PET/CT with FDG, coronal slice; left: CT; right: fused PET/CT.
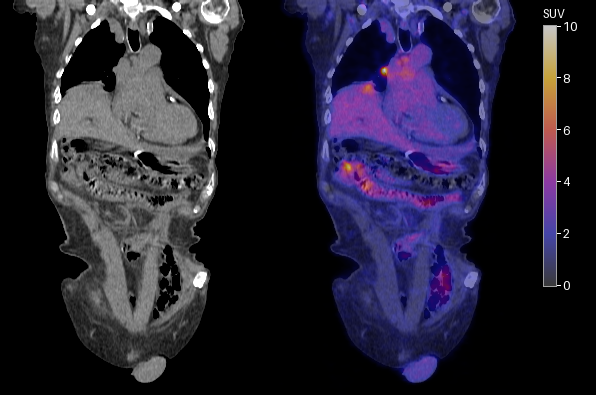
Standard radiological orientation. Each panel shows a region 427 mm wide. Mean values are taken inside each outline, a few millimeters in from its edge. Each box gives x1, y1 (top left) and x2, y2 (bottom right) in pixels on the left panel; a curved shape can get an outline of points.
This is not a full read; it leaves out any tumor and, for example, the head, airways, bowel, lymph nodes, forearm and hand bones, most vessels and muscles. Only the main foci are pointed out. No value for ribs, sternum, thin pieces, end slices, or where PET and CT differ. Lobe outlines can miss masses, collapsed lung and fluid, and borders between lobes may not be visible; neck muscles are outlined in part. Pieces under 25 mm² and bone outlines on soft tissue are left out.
The plane lies in the front part of the trunk.
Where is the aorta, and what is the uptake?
At x1=122 y1=84 x2=144 y2=111 and x1=139 y1=46 x2=160 y2=67; SUVmean 3.2.
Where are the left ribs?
At x1=156 y1=7 x2=169 y2=18 and x1=183 y1=30 x2=190 y2=38 and x1=196 y1=44 x2=202 y2=52 and x1=202 y1=60 x2=207 y2=69 and x1=208 y1=81 x2=212 y2=92 and x1=208 y1=105 x2=212 y2=118 and x1=208 y1=140 x2=213 y2=152 and x1=207 y1=176 x2=212 y2=194.
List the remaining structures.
Left clavicle: x1=172 y1=4 x2=179 y2=11
Right ventricle: outline 153,100 162,100 164,102 155,111 158,124 170,137 182,140 180,143 148,141 147,139 139,138 133,131 132,126 135,119 146,118 155,110; SUVmean 2.7
Left ilium: x1=194 y1=272 x2=206 y2=287
Left ventricle: x1=169 y1=111 x2=194 y2=136; SUVmean 2.2
Pulmonary artery: x1=143 y1=70 x2=162 y2=99; SUVmean 3.2
Right clavicle: x1=86 y1=5 x2=94 y2=15
Right atrium: x1=112 y1=97 x2=134 y2=127; SUVmean 2.6
Left upper lobe: x1=149 y1=18 x2=209 y2=139; SUVmean 0.6
Vertebrae (parts of two levels): x1=110 y1=0 x2=136 y2=6 and x1=125 y1=5 x2=140 y2=17
Right upper lobe: x1=60 y1=21 x2=124 y2=90; SUVmean 0.7
Left humerus: x1=201 y1=0 x2=228 y2=24; SUVmean 0.5
Myocardium: x1=156 y1=102 x2=197 y2=139; SUVmean 2.0
Right ribs: x1=91 y1=21 x2=99 y2=29 and x1=75 y1=39 x2=80 y2=46 and x1=65 y1=56 x2=70 y2=62 and x1=56 y1=70 x2=62 y2=78 and x1=54 y1=88 x2=59 y2=103 and x1=53 y1=111 x2=58 y2=124 and x1=51 y1=142 x2=56 y2=159
Stomach: x1=145 y1=153 x2=191 y2=176; SUVmean 3.2
Liver: outline 92,83 97,84 104,91 109,100 111,115 120,121 123,129 132,137 134,142 144,147 172,147 176,149 176,155 174,157 166,157 155,150 129,148 105,139 89,138 88,136 76,136 75,138 60,136 58,125 61,102 65,93 82,84; SUVmean 3.4 away from the focus
There is a focus of increased uptake in the chest, right of the midline, next to the right upper lobe (peak above SUV 10, the top of the scale), at x1=109 y1=67 x2=119 y2=76. Focal uptake in the lower chest or upper abdomen, right of the midline, at x1=71 y1=162 x2=80 y2=171: peak SUV 8.7 in this picture. A focus of increased uptake lies in the liver, at x1=92 y1=84 x2=99 y2=92; peak SUV 6.7 in this picture. A focus of increased uptake lies in the lower chest or upper abdomen, right of the midline, at x1=86 y1=165 x2=89 y2=168; peak SUV 5.7 in this picture. A focus of increased uptake lies in the chest, near the midline, at x1=126 y1=58 x2=134 y2=62; peak SUV 5.2 in this picture. There is a focus of increased uptake in the chest, near the midline (peak SUV 5.0 in this picture), at x1=128 y1=68 x2=133 y2=74.
There is increased uptake outside the named organs at x1=92 y1=183 x2=100 y2=189 (peak SUV 6.0 in this picture).